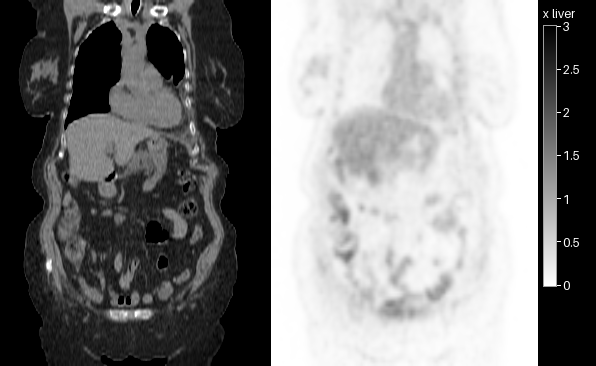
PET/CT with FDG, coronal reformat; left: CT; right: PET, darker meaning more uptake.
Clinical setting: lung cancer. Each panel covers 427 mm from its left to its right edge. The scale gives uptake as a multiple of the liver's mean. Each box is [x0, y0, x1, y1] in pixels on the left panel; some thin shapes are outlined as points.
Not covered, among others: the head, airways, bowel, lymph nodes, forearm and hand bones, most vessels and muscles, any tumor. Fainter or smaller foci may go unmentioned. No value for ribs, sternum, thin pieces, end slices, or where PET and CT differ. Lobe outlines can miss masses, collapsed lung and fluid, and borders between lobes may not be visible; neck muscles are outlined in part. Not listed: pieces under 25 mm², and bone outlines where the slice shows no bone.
The plane lies in the front part of the trunk.
[{"structure": "liver", "location": "[67, 113, 159, 180] and [65, 197, 68, 202]", "uptake": "mean uptake on this slice 1.0 times the whole liver's mean"}, {"structure": "right lower lobe", "location": "outline 69,109 106,109 106,112 88,112 87,115 77,115 72,121 68,121 65,127"}, {"structure": "right middle lobe", "location": "[70, 75, 117, 108]", "uptake": "mean uptake 0.2 times the liver's"}, {"structure": "left upper lobe", "location": "[147, 25, 183, 83]", "uptake": "mean uptake 0.2 times the liver's"}, {"structure": "right upper lobe", "location": "[75, 22, 121, 77]", "uptake": "mean uptake 0.2 times the liver's"}, {"structure": "pancreas", "location": "[122, 150, 155, 177]", "uptake": "mean uptake 0.6 times the liver's"}, {"structure": "stomach", "location": "[144, 135, 166, 190] and [100, 185, 114, 193]", "uptake": "mean uptake 0.7 times the liver's"}, {"structure": "left thyroid lobe", "location": "[139, 0, 147, 12]"}, {"structure": "right thyroid lobe", "location": "[124, 0, 131, 12]"}, {"structure": "myocardium", "location": "[147, 88, 182, 124]", "uptake": "mean uptake 0.6 times the liver's"}, {"structure": "right atrium", "location": "[108, 78, 132, 115]", "uptake": "mean uptake 0.8 times the liver's"}, {"structure": "left ventricle", "location": "[159, 97, 177, 121]", "uptake": "mean uptake 0.7 times the liver's"}, {"structure": "right ventricle", "location": "[125, 81, 163, 127]", "uptake": "mean uptake 0.7 times the liver's"}, {"structure": "aorta", "location": "[122, 44, 146, 93]", "uptake": "mean uptake 0.8 times the liver's"}, {"structure": "pulmonary artery", "location": "[142, 66, 160, 80]", "uptake": "mean uptake 0.7 times the liver's"}, {"structure": "left pubic bone near the pubic tubercle", "location": "[134, 310, 149, 318]"}, {"structure": "right pubic bone near the pubic tubercle", "location": "[110, 310, 127, 318]"}, {"structure": "right ilium", "location": "[47, 260, 50, 271]"}, {"structure": "left clavicle", "location": "[151, 6, 166, 15]"}, {"structure": "right clavicle", "location": "[104, 6, 119, 15]"}, {"structure": "right ribs", "location": "[104, 19, 108, 21] and [87, 31, 90, 37] and [71, 66, 73, 74] and [70, 81, 72, 87] and [67, 97, 70, 99] and [63, 113, 66, 118] and [59, 150, 61, 155]"}, {"structure": "left ribs", "location": "[177, 34, 179, 40] and [183, 50, 185, 58] and [185, 69, 188, 77] and [186, 84, 188, 90] and [186, 97, 190, 105] and [190, 122, 194, 134] and [194, 147, 198, 149]"}]